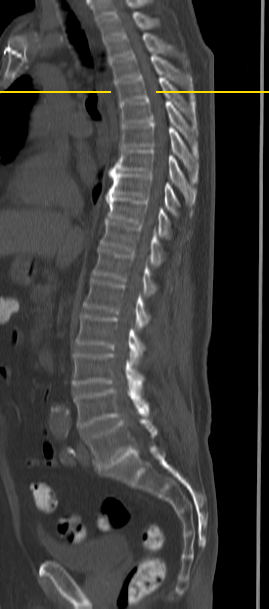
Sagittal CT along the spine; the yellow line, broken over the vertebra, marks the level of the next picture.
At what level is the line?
The slice is at T5.
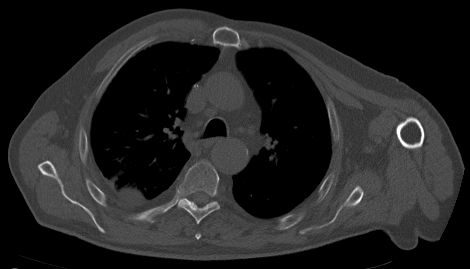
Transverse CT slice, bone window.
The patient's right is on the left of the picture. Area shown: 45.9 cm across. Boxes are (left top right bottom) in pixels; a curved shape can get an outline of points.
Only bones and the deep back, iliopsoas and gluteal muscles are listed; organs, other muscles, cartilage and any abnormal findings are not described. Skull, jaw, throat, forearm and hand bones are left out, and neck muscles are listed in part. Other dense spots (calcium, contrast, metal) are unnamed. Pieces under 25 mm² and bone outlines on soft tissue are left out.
The part of T4 is at (195 233 200 238). T5: (181 161 218 195) and (178 199 220 223). Left rib 3 at (327 101 338 141). Left rib 4: (318 175 332 201). The left rib 5 is at (276 215 302 229). Right rib 3: outline 147,39 148,43 133,52 101,90 100,95 96,95 99,85 112,71 116,62 130,48. Right rib 4: (79 130 88 164). Right rib 5 at (87 179 106 206). Right rib 6: outline 178,189 180,196 177,202 167,210 157,214 152,221 148,221 148,218 138,217 141,213 169,202. Sternum at (211 26 240 47). The left humerus is at (396 117 423 149). Left scapula at outline 356,186 361,187 363,191 361,199 356,205 341,209 332,222 318,228 307,230 302,234 300,233 300,230 327,224 335,216 350,192. The right scapula is at outline 44,161 50,161 54,165 67,195 87,208 103,231 84,209 62,194 59,184 53,178 44,175 38,169 38,165. Left paraspinal muscles: (204 215 240 240). Right paraspinal muscles: (158 213 192 237).